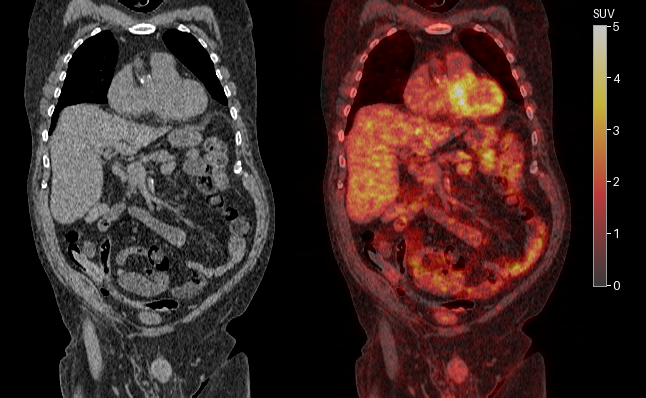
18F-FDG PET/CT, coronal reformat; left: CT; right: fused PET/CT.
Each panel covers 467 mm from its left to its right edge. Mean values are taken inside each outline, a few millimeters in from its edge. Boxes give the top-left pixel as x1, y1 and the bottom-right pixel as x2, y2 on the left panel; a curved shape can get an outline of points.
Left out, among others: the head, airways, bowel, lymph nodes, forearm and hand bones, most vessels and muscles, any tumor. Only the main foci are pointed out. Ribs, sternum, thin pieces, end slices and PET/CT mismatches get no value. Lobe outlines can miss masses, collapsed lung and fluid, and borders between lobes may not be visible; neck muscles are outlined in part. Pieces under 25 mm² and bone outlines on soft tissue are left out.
The plane lies in the middle of the trunk.
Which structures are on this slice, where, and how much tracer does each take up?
[{"structure": "bladder", "location": "x1=139 y1=312 x2=160 y2=324", "uptake": "SUV up to 2.7 here"}, {"structure": "liver", "location": "x1=49 y1=105 x2=169 y2=222", "uptake": "mean SUV 2.3"}, {"structure": "lower lobe of the right lung", "location": "outline 60,103 75,104 68,104 58,111 55,116 55,125 49,132 49,128 51,127 51,116 53,115 56,105 59,105"}, {"structure": "middle lobe of the right lung", "location": "x1=57 y1=71 x2=113 y2=104", "uptake": "mean SUV 0.5"}, {"structure": "upper lobe of the left lung", "location": "outline 169,30 190,34 204,49 212,62 214,74 226,98 226,104 214,98 206,89 205,84 191,69 186,67 169,50 162,38", "uptake": "mean SUV 0.5"}, {"structure": "upper lobe of the right lung", "location": "x1=67 y1=32 x2=116 y2=74", "uptake": "mean SUV 0.4"}, {"structure": "pancreas", "location": "outline 161,148 174,157 170,160 159,160 158,162 151,159 143,162 133,192 130,189 128,180 123,179 128,174 128,165 133,161 139,160 145,154", "uptake": "mean SUV 1.9"}, {"structure": "stomach with its contents", "location": "x1=168 y1=128 x2=201 y2=147", "uptake": "mean SUV 1.7"}, {"structure": "heart muscle", "location": "x1=152 y1=77 x2=207 y2=121", "uptake": "mean SUV 3.0"}, {"structure": "right atrium", "location": "x1=107 y1=68 x2=143 y2=117", "uptake": "mean SUV 1.8"}, {"structure": "left ventricle", "location": "x1=167 y1=84 x2=202 y2=114", "uptake": "mean SUV 2.5"}, {"structure": "right ventricle", "location": "x1=140 y1=86 x2=160 y2=119", "uptake": "mean SUV 2.1"}, {"structure": "portal or splenic vein", "location": "x1=95 y1=146 x2=111 y2=157 and x1=141 y1=167 x2=144 y2=170"}, {"structure": "right ventricular outflow tract where it becomes the main pulmonary artery", "location": "x1=150 y1=54 x2=179 y2=83", "uptake": "mean SUV 1.9"}, {"structure": "sternum", "location": "x1=130 y1=23 x2=154 y2=33"}, {"structure": "right ribs", "location": "x1=92 y1=28 x2=99 y2=35 and x1=74 y1=39 x2=81 y2=48 and x1=64 y1=54 x2=70 y2=61 and x1=60 y1=71 x2=64 y2=80 and x1=54 y1=88 x2=59 y2=97 and x1=48 y1=105 x2=53 y2=115 and x1=42 y1=131 x2=47 y2=140 and x1=43 y1=156 x2=48 y2=166 and x1=41 y1=180 x2=45 y2=187"}, {"structure": "left ribs", "location": "x1=178 y1=24 x2=188 y2=31 and x1=198 y1=39 x2=205 y2=48 and x1=211 y1=54 x2=216 y2=63 and x1=215 y1=69 x2=221 y2=80 and x1=224 y1=86 x2=229 y2=97 and x1=230 y1=107 x2=236 y2=119 and x1=236 y1=131 x2=240 y2=144"}]
Further areas of uptake in the abdomen or pelvis: x1=189 y1=154 x2=192 y2=157; SUV up to 4.4 here.